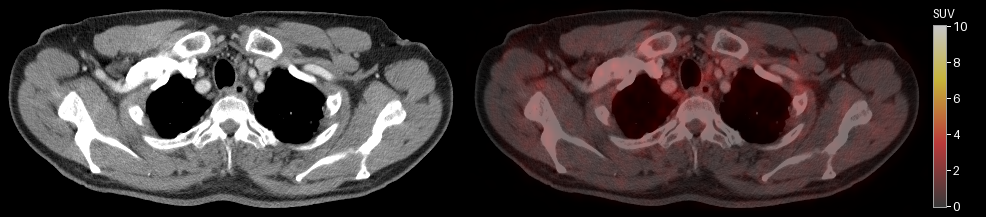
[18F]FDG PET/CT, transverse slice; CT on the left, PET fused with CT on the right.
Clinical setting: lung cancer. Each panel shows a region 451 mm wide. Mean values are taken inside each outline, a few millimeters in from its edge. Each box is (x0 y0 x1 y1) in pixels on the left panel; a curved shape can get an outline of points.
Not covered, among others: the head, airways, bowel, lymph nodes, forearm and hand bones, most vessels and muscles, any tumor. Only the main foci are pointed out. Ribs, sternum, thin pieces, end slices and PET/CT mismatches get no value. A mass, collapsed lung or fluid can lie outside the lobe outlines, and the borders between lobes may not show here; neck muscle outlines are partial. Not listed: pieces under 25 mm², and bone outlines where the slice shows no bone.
Level of the thoracic inlet.
Left upper lobe, (255 70 323 143), SUVmean 0.6. Right upper lobe (147 75 209 137): SUVmean 0.7. Left thyroid lobe: (242 63 245 71). Left deep back muscles, (235 144 269 172), SUVmean 0.4. Right deep back muscles, (188 141 224 169), SUVmean 0.6. Left clavicle, (246 30 283 57), SUVmean 0.8. Right clavicle, (171 32 209 56), SUVmean 1.4. Left scapula outline 392,100 400,103 405,116 400,123 384,129 381,141 365,164 368,176 357,177 362,158 358,154 321,164 298,179 326,155 357,149 371,134 380,112: SUVmean 0.6. Right scapula outline 70,92 80,97 102,134 129,150 94,139 89,153 99,171 90,168 75,142 77,126 58,113 61,102: SUVmean 1.0. Vertebrae (parts of two levels), (211 96 249 120) and (195 122 224 146) and (236 122 264 148) and (227 149 230 166), SUVmean 1.0. Right ribs: (151 70 169 89) and (130 107 141 123) and outline 209,117 209,125 192,142 184,145 158,148 145,140 145,136 174,139. Left ribs: (288 66 315 81) and (327 93 340 114) and (249 115 277 143) and (296 124 337 149).